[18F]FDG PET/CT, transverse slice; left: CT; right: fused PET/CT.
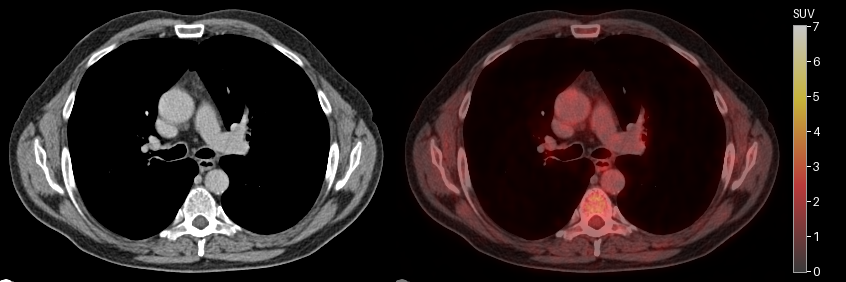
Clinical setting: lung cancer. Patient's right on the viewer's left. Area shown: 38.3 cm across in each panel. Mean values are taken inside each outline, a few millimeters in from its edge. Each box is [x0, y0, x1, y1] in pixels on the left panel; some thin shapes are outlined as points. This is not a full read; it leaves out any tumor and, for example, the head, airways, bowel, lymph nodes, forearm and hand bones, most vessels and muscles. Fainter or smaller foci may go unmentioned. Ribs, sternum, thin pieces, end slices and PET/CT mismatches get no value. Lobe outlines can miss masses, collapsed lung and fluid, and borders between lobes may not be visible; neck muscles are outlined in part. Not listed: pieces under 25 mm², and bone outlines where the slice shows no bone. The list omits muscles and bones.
Chest.
| Structure | Location | Uptake |
|---|---|---|
| left lower lobe | [220, 146, 328, 233] | SUVmean 0.3 |
| right lower lobe | outline 186,159 195,162 198,170 170,222 144,238 129,238 115,232 136,219 168,184 177,162 | SUVmean 0.3 |
| left upper lobe | [191, 36, 328, 159] | SUVmean 0.3 |
| right upper lobe | [68, 39, 196, 230] | SUVmean 0.3 |
| aorta | [159, 88, 195, 122] and [205, 170, 228, 193] | SUVmean 1.5 |
| pulmonary artery | [196, 103, 247, 153] | SUVmean 1.4 |